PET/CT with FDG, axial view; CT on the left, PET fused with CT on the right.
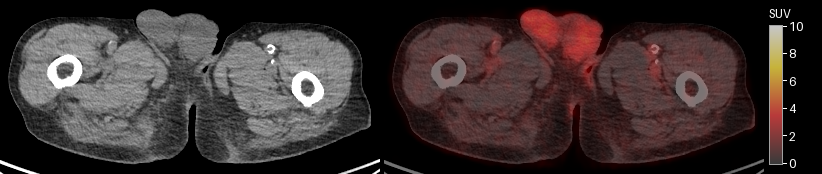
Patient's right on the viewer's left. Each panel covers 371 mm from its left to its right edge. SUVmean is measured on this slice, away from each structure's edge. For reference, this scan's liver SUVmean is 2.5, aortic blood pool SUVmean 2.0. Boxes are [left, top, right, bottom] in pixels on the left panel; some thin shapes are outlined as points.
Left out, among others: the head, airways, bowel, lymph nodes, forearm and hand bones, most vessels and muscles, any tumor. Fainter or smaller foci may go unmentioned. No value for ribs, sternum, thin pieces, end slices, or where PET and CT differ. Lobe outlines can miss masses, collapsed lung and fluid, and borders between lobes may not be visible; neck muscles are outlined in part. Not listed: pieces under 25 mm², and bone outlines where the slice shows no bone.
Upper thighs.
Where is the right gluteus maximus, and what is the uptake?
At [60, 107, 139, 145]; SUVmean 0.8.
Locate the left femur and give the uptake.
At [291, 71, 323, 106]; SUVmean 0.6.
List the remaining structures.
Left gluteus maximus: [262, 116, 323, 143]; SUVmean 0.8
Right femur: [47, 54, 82, 88]; SUVmean 0.6